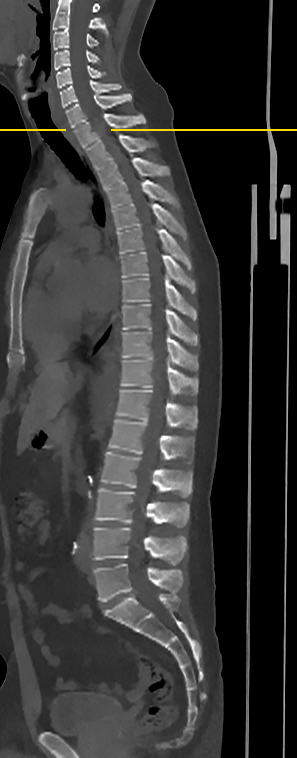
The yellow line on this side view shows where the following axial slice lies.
Level: T1.
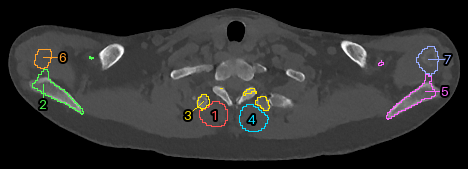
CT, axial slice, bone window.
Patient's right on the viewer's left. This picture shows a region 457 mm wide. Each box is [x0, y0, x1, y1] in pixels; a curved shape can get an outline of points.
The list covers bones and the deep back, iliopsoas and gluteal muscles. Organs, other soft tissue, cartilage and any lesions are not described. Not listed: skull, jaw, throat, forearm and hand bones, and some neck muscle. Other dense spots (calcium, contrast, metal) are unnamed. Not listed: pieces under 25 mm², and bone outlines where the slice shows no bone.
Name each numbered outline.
1: right paraspinal muscles
2: right scapula
3: T2
4: left paraspinal muscles
5: left scapula
6: right humerus
7: left humerus
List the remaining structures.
T1: [215, 59, 254, 81] and [214, 88, 228, 101] and [243, 92, 254, 99]
Left rib 1: [286, 69, 304, 80] and [255, 65, 265, 70]
Left rib 2: [268, 94, 296, 107]
Right rib 1: [171, 65, 212, 79]
Left clavicle: [338, 39, 366, 64]
Right clavicle: [98, 42, 125, 67]